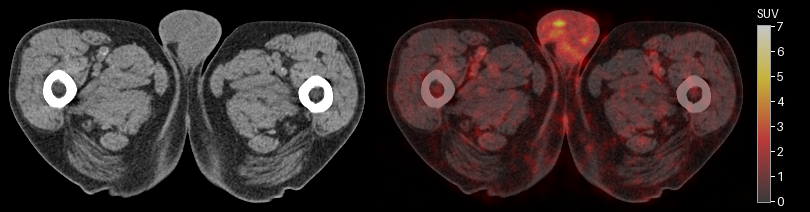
18F-FDG PET/CT, axial view; CT on the left, PET fused with CT on the right.
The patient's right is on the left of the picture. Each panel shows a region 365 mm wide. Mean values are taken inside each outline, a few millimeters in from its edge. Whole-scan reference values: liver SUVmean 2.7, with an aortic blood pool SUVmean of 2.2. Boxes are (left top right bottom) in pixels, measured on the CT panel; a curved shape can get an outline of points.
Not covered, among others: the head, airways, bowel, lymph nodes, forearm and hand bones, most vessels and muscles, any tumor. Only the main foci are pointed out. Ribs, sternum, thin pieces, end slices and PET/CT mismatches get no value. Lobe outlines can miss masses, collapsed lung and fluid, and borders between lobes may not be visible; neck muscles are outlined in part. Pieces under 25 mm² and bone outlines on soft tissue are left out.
Level of the upper thighs, below the pelvic bones.
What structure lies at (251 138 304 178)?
Left gluteus maximus, SUVmean 0.5.
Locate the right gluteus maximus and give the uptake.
At (70 141 117 177); SUVmean 0.5.
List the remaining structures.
Left femur: (299 75 332 112); SUVmean 0.8
Right femur: (43 70 76 107); SUVmean 0.9